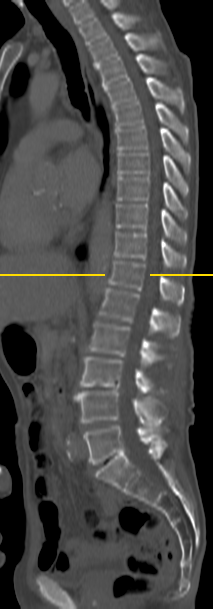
The yellow line on this side view shows where the following axial slice lies.
Level: T12.
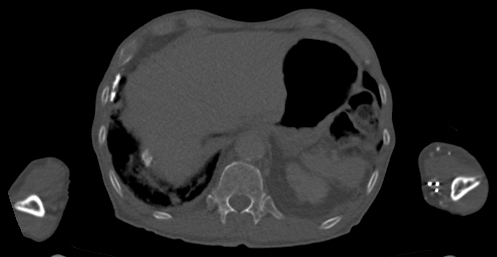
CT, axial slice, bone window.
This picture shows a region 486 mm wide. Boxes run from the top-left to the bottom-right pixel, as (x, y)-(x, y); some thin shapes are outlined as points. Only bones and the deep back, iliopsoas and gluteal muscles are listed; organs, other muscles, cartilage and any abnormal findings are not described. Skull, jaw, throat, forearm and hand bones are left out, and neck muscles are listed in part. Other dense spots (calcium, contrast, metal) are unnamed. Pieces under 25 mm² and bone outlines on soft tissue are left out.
Anatomy:
T12 vertebra: (214, 161)-(264, 222)
Left 8th rib: (379, 84)-(386, 102)
Left 9th rib: (384, 129)-(389, 143)
Left 10th rib: (368, 170)-(378, 192)
Left 11th rib: (320, 217)-(341, 228)
Left 12th rib: (264, 196)-(282, 219)
Right 7th rib: (120, 51)-(130, 63)
Right 8th rib: (102, 86)-(109, 102)
Right 9th rib: (99, 126)-(105, 142)
Right 10th rib: (110, 170)-(121, 195)
Right 11th rib: (153, 212)-(170, 219)
Right 12th rib: (207, 195)-(214, 204)
Left humerus: (450, 175)-(480, 201)
Right humerus: (14, 194)-(44, 218)
Left deep back muscles: (243, 220)-(309, 240)
Right deep back muscles: (179, 213)-(233, 236)